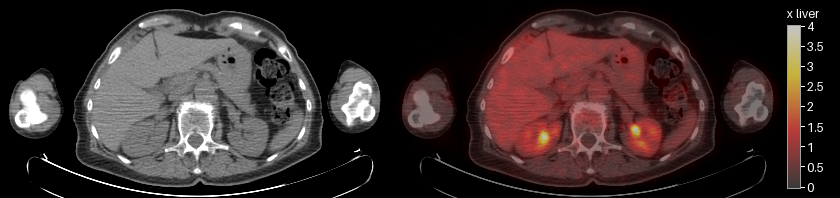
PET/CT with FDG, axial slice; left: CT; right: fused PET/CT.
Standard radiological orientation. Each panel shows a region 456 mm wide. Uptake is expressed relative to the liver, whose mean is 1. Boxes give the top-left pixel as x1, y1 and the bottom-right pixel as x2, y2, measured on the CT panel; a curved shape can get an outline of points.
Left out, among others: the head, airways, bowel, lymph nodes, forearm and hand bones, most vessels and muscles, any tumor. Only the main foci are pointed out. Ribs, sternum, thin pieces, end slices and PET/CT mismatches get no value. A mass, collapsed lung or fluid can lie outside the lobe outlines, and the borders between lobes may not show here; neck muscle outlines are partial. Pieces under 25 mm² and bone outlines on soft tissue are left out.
Abdomen.
On this slice:
Left kidney: x1=227 y1=118 x2=267 y2=156; mean uptake 1.4 times the liver's
Right kidney: x1=122 y1=120 x2=169 y2=156; mean uptake 1.6 times the liver's
Liver: outline 161,29 185,38 231,38 242,47 226,47 185,72 161,77 151,87 144,87 145,92 161,97 160,106 155,113 133,123 116,150 108,149 94,122 95,95 113,62 137,45 142,38; here 1.0 times the whole liver's mean
Pancreas: x1=223 y1=86 x2=255 y2=113 and x1=198 y1=62 x2=220 y2=79 and x1=175 y1=73 x2=193 y2=82; mean uptake 0.7 times the liver's
Spleen: x1=270 y1=111 x2=302 y2=151
Stomach: x1=217 y1=47 x2=251 y2=91; mean uptake 0.8 times the liver's
Aorta: x1=194 y1=80 x2=216 y2=101; mean uptake 0.8 times the liver's
Inferior vena cava: x1=168 y1=87 x2=185 y2=100
Left deep back muscles: x1=202 y1=151 x2=251 y2=176; mean uptake 0.3 times the liver's
Right deep back muscles: x1=137 y1=154 x2=192 y2=177; mean uptake 0.4 times the liver's
Left psoas: x1=216 y1=125 x2=220 y2=137
Right psoas: x1=171 y1=130 x2=174 y2=137
Left humerus: x1=343 y1=82 x2=371 y2=124; mean uptake 0.1 times the liver's
Right humerus: x1=21 y1=94 x2=46 y2=125
Vertebra: x1=165 y1=102 x2=227 y2=155; mean uptake 0.8 times the liver's
Right ribs: x1=109 y1=49 x2=118 y2=62 and x1=95 y1=80 x2=98 y2=88 and x1=88 y1=101 x2=91 y2=110 and x1=92 y1=126 x2=97 y2=137 and x1=118 y1=156 x2=128 y2=162
Left ribs: x1=280 y1=48 x2=290 y2=60 and x1=299 y1=79 x2=304 y2=89 and x1=307 y1=100 x2=311 y2=109 and x1=299 y1=128 x2=304 y2=138 and x1=267 y1=154 x2=276 y2=160
Increased uptake in or close to the left kidney lies at x1=237 y1=125 x2=247 y2=137; peak above 4 times the liver's mean, the top of the scale. On PET there is increased uptake at x1=145 y1=130 x2=155 y2=145, in or next to the right kidney (peak above 4 times the liver's mean, the top of the scale).